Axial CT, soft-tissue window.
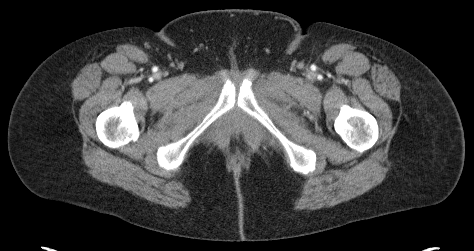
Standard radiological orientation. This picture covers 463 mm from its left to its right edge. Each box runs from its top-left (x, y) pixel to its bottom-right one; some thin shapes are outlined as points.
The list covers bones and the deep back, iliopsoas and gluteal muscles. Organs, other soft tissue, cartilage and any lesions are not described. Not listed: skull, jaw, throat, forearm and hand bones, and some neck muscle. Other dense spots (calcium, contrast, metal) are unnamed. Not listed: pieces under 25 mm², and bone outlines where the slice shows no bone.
Pelvis.
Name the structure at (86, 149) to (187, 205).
Right gluteus maximus.
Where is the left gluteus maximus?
At (302, 153) to (385, 208).
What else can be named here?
Left iliopsoas: (326, 87) to (347, 109)
Right femur: (96, 102) to (139, 147)
Right ischium and pubic bone: outline (226, 80) (235, 87) (233, 105) (196, 136) (176, 168) (163, 168) (157, 160) (160, 147) (178, 143) (202, 123) (219, 100)
Left ischium and pubic bone: outline (245, 78) (252, 83) (250, 86) (256, 102) (285, 139) (315, 153) (312, 171) (305, 174) (289, 165) (288, 155) (274, 136) (237, 105)
Right iliopsoas: (126, 90) to (142, 108)
Left femur: (334, 105) to (378, 151)